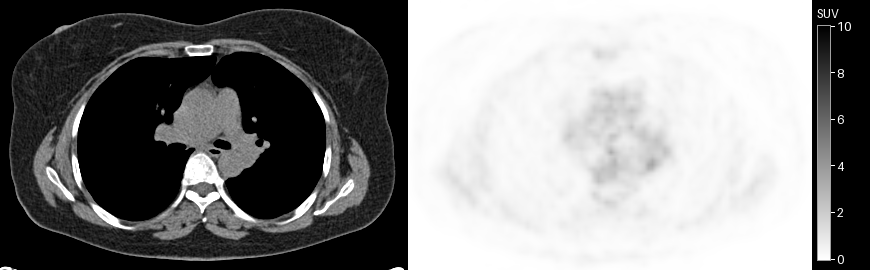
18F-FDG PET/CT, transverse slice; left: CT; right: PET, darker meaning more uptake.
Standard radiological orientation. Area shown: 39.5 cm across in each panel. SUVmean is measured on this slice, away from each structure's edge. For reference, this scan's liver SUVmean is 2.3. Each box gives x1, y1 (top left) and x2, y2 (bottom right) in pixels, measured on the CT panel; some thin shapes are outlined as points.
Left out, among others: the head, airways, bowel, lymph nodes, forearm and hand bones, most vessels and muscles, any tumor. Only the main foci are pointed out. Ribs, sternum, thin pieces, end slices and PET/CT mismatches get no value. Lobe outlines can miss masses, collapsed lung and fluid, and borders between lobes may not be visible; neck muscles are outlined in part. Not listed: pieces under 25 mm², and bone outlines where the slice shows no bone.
Chest.
The lower lobe of the left lung is at x1=227 y1=175 x2=284 y2=217, mean SUV 0.3, well below the liver. The lower lobe of the right lung is at x1=85 y1=149 x2=192 y2=219, mean SUV 0.4, well below the liver. Upper lobe of the left lung, x1=211 y1=52 x2=324 y2=211, mean SUV 0.3, well below the liver. Upper lobe of the right lung x1=78 y1=57 x2=215 y2=180: mean SUV 0.3, well below the liver. Aorta, x1=184 y1=88 x2=212 y2=113 and x1=218 y1=151 x2=244 y2=176, mean SUV 1.7, below the liver. Pulmonary artery, outline 222,88 234,89 237,94 238,128 244,142 254,148 252,150 231,140 224,131 201,142 182,142 171,136 171,129 186,128 209,114 216,94, mean SUV 1.5, below the liver. Left paraspinal muscles, x1=208 y1=203 x2=238 y2=227, mean SUV 0.6. The right paraspinal muscles are at x1=168 y1=203 x2=198 y2=225, mean SUV 0.7. The left scapula is at x1=315 y1=180 x2=353 y2=213. Right scapula at x1=47 y1=168 x2=72 y2=199. The sternum is at x1=185 y1=45 x2=213 y2=55. The vertebrae (parts of two levels) are at x1=184 y1=154 x2=218 y2=184 and x1=187 y1=191 x2=197 y2=194 and x1=185 y1=194 x2=218 y2=211. Right ribs at x1=73 y1=106 x2=83 y2=136 and x1=73 y1=155 x2=81 y2=187 and x1=173 y1=183 x2=185 y2=206 and x1=93 y1=206 x2=132 y2=228. The left ribs are at x1=315 y1=94 x2=329 y2=120 and x1=324 y1=148 x2=331 y2=176 and x1=217 y1=180 x2=253 y2=220 and x1=282 y1=194 x2=314 y2=224.